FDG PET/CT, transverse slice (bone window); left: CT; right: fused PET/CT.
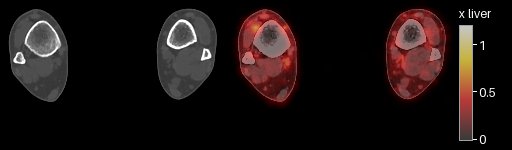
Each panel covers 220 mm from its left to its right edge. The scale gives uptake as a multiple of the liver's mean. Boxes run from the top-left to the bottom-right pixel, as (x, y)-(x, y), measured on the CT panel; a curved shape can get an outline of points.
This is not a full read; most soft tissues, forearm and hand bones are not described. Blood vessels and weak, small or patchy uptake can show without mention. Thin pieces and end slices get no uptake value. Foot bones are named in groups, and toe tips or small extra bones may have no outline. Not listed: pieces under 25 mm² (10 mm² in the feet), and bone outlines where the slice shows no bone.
The slice passes through the lower legs.
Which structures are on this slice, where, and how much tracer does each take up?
Left fibula: (201, 48)-(211, 61). Right fibula at (13, 51)-(25, 64). Left tibia (167, 19)-(197, 50): mean uptake 0.1 times the liver's. Right tibia (24, 20)-(60, 59): mean uptake 0.1 times the liver's.